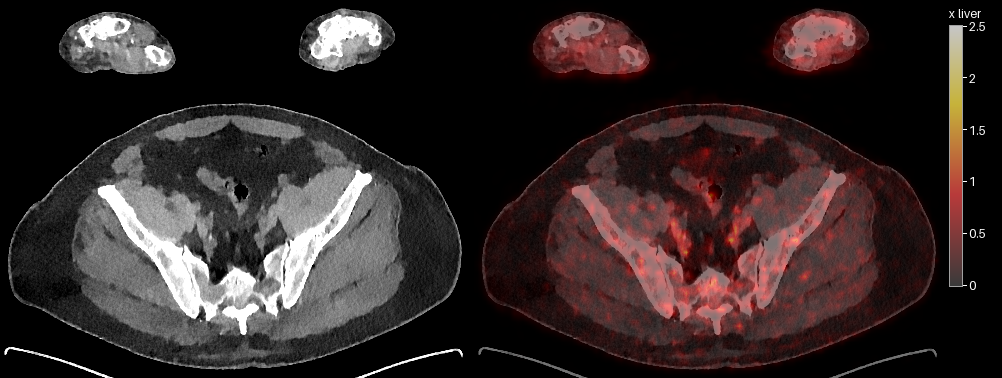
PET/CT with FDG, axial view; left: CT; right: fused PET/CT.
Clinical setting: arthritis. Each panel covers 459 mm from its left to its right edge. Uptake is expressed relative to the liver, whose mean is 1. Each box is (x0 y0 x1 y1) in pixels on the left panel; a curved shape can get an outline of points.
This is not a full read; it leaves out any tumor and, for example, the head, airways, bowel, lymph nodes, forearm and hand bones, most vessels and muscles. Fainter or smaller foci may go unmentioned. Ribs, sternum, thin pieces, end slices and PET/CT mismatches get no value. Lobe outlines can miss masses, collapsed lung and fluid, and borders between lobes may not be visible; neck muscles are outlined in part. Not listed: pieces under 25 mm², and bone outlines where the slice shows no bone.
The slice passes through the pelvis.
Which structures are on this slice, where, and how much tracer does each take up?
Anatomy and uptake:
Left iliac artery: (278 175 289 184)
Right iliac artery: (193 203 199 211)
Left iliac vein: (263 206 276 227)
Right iliac vein: (197 220 207 236)
Left deep back muscles: (251 314 272 331); mean uptake 0.5 times the liver's
Right deep back muscles: (211 315 236 333); mean uptake 0.2 times the liver's
Left gluteus maximus: (285 271 398 334); mean uptake 0.2 times the liver's
Right gluteus maximus: outline 83,280 98,283 139,305 186,318 199,329 199,336 193,341 176,341 128,324 99,307 83,291; mean uptake 0.2 times the liver's
Left gluteus medius: (311 194 393 291); mean uptake 0.3 times the liver's
Right gluteus medius: (77 211 170 302); mean uptake 0.2 times the liver's
Left gluteus minimus: outline 368,183 379,189 378,196 347,236 331,242 344,227 360,191; mean uptake 0.3 times the liver's
Right gluteus minimus: outline 96,201 109,206 138,251 113,239 94,208; mean uptake 0.2 times the liver's
Left iliopsoas: (276 166 355 233); mean uptake 0.2 times the liver's
Right iliopsoas: (120 180 195 239); mean uptake 0.3 times the liver's
Left ilium: outline 357,171 369,174 369,182 359,191 343,227 319,249 296,301 285,307 282,292 290,241 327,216 353,184; mean uptake 0.5 times the liver's
Right ilium: outline 106,185 115,186 146,228 181,248 181,262 189,274 198,302 195,317 182,310 153,258 131,239 110,203 100,196 99,188; mean uptake 0.5 times the liver's
Sacrum: outline 282,246 287,248 287,253 282,261 282,291 276,297 276,314 267,310 261,296 251,293 246,301 236,297 233,302 237,309 248,303 258,306 247,315 246,333 240,333 235,316 222,313 223,309 233,305 230,296 216,303 219,313 209,319 205,317 205,309 197,301 193,278 182,257 185,252 189,251 201,260 206,265 210,284 219,286 233,269 261,283 267,277 263,261 274,249; mean uptake 0.6 times the liver's